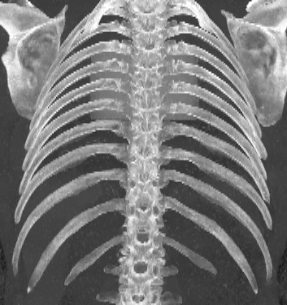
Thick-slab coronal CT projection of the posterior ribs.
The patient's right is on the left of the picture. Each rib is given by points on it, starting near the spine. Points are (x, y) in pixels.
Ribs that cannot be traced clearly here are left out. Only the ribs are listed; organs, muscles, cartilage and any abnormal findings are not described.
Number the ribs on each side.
Right 1st rib: (118, 2) (98, 18)
Left 1st rib: (198, 7)
Right 2nd rib: (118, 11) (78, 29)
Left 2nd rib: (219, 33)
Right 3rd rib: (119, 27) (98, 29) (78, 40)
Left 3rd rib: (177, 28) (198, 32) (219, 45)
Right 4th rib: (119, 46) (98, 49) (77, 58)
Left 4th rib: (178, 48) (198, 53) (218, 64)
Right 5th rib: (118, 66) (97, 67) (76, 76)
Left 5th rib: (177, 67) (197, 70) (217, 82)
Right 6th rib: (117, 85) (96, 85) (75, 94)
Left 6th rib: (175, 86) (196, 90) (216, 101)
Right 7th rib: (116, 104) (95, 104) (75, 113)
Left 7th rib: (175, 107) (195, 111) (216, 121)
Right 8th rib: (116, 126) (95, 126) (74, 133)
Left 8th rib: (174, 129) (195, 133) (216, 144)
Right 9th rib: (115, 149) (94, 148) (73, 158)
Left 9th rib: (173, 153) (194, 158) (214, 170)
Right 10th rib: (114, 173) (93, 179) (73, 187)
Left 10th rib: (173, 175) (193, 183) (214, 195)
Right 11th rib: (114, 204) (93, 213) (72, 226)
Left 11th rib: (173, 204) (193, 215) (214, 228)
Right 12th rib: (114, 241) (92, 257) (70, 276)
Left 12th rib: (172, 242) (192, 256) (211, 269)